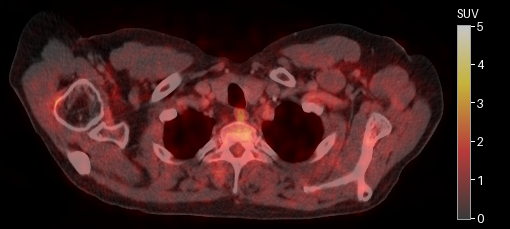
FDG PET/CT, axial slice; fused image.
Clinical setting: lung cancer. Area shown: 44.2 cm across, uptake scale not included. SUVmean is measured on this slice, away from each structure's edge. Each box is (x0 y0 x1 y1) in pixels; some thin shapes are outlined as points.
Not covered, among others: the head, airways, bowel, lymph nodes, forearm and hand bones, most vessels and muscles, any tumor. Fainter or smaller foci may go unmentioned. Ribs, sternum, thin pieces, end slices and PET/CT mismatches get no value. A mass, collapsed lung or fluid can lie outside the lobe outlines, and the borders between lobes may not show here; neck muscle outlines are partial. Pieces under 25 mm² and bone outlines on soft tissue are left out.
Lower neck and top of the chest.
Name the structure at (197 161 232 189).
Right paraspinal muscles, mean SUV 1.2.
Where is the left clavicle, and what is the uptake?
At (270 68 295 86); mean SUV 0.7.
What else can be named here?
Right lobe of the thyroid: (212 76 235 102); mean SUV 0.9
Upper lobe of the left lung: (263 104 321 160); mean SUV 0.5
Left scapula: outline 372,113 383,115 389,122 390,131 372,148 364,175 371,189 370,197 359,200 357,187 352,182 305,192 305,185 330,182 354,168 366,122; mean SUV 1.3
Right clavicle: (151 73 181 102); mean SUV 0.8
Right humerus: (54 78 103 131); mean SUV 0.6
Vertebrae (parts of two levels): (220 121 256 141) and outline 227,142 232,142 227,149 234,158 241,158 247,149 242,144 252,144 254,149 270,159 269,163 256,158 243,163 236,176 235,192 236,170 233,164 226,158 203,160 208,153 215,152; mean SUV 2.0
Right scapula: (87 122 128 148) and (66 150 90 174); mean SUV 0.8
Left ribs: (302 104 322 114) and (311 133 335 161) and (256 137 273 154)
Upper lobe of the right lung: (165 112 212 157); mean SUV 0.5
Left lobe of the thyroid: (236 76 262 103); mean SUV 1.0
Left paraspinal muscles: (242 161 276 191); mean SUV 0.9
Right ribs: (160 110 176 121) and (197 140 219 157) and (154 144 172 163)